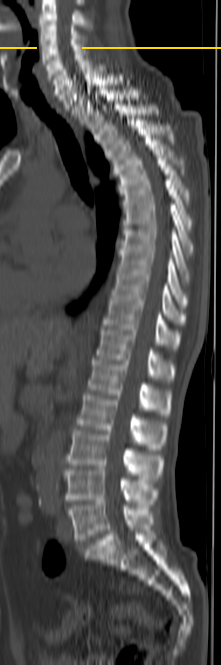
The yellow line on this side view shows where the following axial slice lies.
Level: C4.
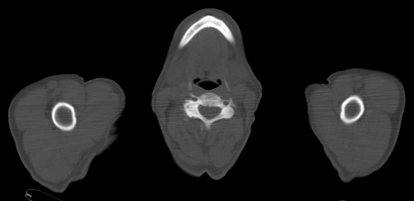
CT, axial slice, bone window.
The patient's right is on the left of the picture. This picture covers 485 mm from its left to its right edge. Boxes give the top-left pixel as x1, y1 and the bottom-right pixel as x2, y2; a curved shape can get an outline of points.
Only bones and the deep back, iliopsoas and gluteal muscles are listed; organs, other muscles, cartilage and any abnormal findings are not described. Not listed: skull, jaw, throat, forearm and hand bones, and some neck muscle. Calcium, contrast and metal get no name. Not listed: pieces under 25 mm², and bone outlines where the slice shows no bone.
C4: x1=184 y1=93 x2=236 y2=129. The left humerus is at x1=340 y1=95 x2=364 y2=124. Right humerus: x1=51 y1=101 x2=76 y2=131.